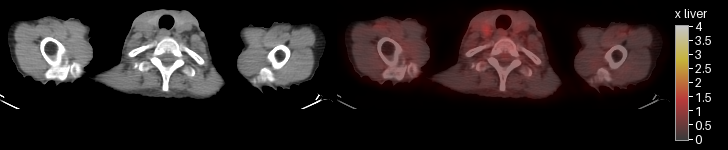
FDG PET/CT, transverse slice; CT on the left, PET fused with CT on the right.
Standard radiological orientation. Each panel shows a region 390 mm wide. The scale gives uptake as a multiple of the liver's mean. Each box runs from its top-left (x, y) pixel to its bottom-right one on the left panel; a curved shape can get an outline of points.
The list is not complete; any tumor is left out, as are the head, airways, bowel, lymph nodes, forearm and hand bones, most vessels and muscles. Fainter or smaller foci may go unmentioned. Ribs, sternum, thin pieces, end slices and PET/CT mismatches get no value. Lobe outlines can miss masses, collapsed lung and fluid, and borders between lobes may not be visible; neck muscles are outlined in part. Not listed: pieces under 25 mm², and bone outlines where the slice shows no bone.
Level of the thoracic inlet.
[{"structure": "left thyroid lobe", "location": "(174, 16) to (182, 28)"}, {"structure": "right thyroid lobe", "location": "(150, 15) to (159, 26)"}, {"structure": "left deep back muscles", "location": "(170, 72) to (186, 88)"}, {"structure": "right deep back muscles", "location": "(143, 70) to (160, 85)"}, {"structure": "right clavicle", "location": "(71, 65) to (78, 72)"}, {"structure": "left humerus", "location": "(269, 44) to (290, 67)"}, {"structure": "right humerus", "location": "(40, 37) to (64, 65)"}, {"structure": "left scapula", "location": "(262, 69) to (272, 79)"}, {"structure": "right scapula", "location": "(47, 58) to (69, 78)"}, {"structure": "vertebrae (parts of two levels)", "location": "(154, 39) to (180, 56) and outline (152, 58) (156, 58) (164, 67) (169, 67) (176, 62) (183, 62) (169, 75) (166, 90) (163, 89) (163, 76) (151, 61) and (139, 62) to (150, 70) and (184, 67) to (194, 75)"}, {"structure": "right rib", "location": "(129, 41) to (156, 56)"}, {"structure": "left rib", "location": "(181, 46) to (202, 63)"}]